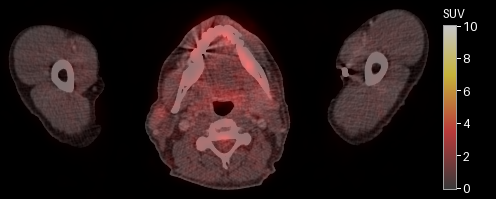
[18F]FDG PET/CT, axial slice; fused image.
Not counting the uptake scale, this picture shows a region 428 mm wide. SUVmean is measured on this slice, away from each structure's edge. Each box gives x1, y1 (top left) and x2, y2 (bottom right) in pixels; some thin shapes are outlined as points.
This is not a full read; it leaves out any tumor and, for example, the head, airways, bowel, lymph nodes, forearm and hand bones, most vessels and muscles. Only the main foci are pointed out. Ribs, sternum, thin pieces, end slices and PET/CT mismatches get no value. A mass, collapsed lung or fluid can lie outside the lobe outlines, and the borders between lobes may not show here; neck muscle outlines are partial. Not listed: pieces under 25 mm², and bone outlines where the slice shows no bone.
Level of the middle cervical spine.
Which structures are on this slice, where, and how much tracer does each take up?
Outlined structures:
Left humerus: x1=365 y1=52 x2=386 y2=86; mean SUV 0.5
Right humerus: x1=52 y1=60 x2=74 y2=92; mean SUV 0.5
Cervical vertebrae (parts of two levels): x1=213 y1=120 x2=232 y2=128 and outline 233,123 239,128 238,134 249,135 249,142 240,143 232,151 224,168 223,160 211,148 198,150 197,140 209,137 210,125 216,134 225,134 232,130
There is a focus of increased uptake at the level of the middle of the neck, over 4 cm in front of the spine (SUV up to 3.5 here), at x1=246 y1=61 x2=251 y2=68.